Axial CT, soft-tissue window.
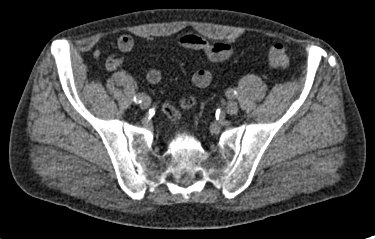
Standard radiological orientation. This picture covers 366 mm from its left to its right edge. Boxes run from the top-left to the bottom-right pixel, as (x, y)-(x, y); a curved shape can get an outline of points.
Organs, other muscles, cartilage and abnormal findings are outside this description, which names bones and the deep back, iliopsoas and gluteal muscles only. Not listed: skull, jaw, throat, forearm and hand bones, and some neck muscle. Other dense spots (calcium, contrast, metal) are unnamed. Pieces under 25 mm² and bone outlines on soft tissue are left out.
Pelvic level.
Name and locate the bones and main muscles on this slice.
| Structure | Location |
|---|---|
| left ilium | outline (308, 45) (322, 48) (325, 56) (319, 59) (304, 101) (273, 134) (259, 157) (250, 183) (228, 198) (223, 193) (223, 184) (239, 156) (246, 127) (273, 122) (300, 95) (308, 76) and (328, 57)-(335, 64) |
| right ilium | outline (57, 39) (67, 40) (71, 75) (79, 98) (97, 116) (121, 122) (131, 164) (141, 177) (144, 188) (141, 198) (132, 198) (120, 186) (102, 136) (69, 101) (51, 50) (52, 42) |
| sacrum | (125, 125)-(242, 198) |
| left deep back muscles | (196, 190)-(218, 203) |
| right deep back muscles | (151, 187)-(178, 203) |
| left gluteus maximus | (242, 151)-(341, 206) |
| right gluteus maximus | (29, 147)-(124, 207) |
| left gluteus medius | (262, 73)-(342, 166) |
| right gluteus medius | (29, 82)-(108, 164) |
| left gluteus minimus | (297, 99)-(310, 115) |
| right gluteus minimus | outline (49, 62) (53, 64) (62, 92) (84, 120) (84, 124) (72, 119) (60, 106) (49, 79) |
| left iliopsoas | (236, 67)-(307, 121) |
| right iliopsoas | (72, 59)-(135, 118) |